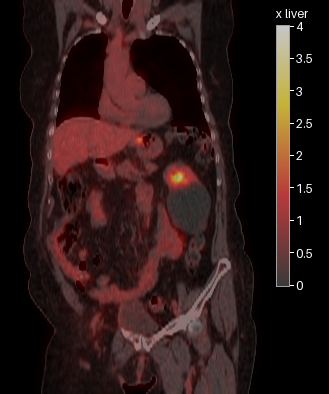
18F-FDG PET/CT, coronal slice; fused image.
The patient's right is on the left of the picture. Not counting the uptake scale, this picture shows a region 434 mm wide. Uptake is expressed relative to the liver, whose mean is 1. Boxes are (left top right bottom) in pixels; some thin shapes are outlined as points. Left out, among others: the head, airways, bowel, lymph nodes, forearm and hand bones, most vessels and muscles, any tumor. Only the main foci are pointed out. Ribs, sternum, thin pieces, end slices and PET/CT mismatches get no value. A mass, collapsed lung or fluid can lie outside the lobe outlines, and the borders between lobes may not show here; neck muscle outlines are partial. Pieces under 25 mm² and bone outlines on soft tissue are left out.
The plane lies in the middle of the trunk.
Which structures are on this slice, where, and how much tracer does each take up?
The bladder is at (118 300 157 334), up to 0.7 x liver. Left kidney (166 163 197 187): about 1.2 x liver. Liver (51 116 138 174): mean uptake on this slice 0.9 times the whole liver's mean. Lower lobe of the left lung, (173 100 208 133), about 0.1 x liver. The lower lobe of the right lung is at (78 113 92 115) and (94 116 98 118). Middle lobe of the right lung, (57 84 101 121), about 0.2 x liver. Upper lobe of the left lung, (132 34 199 118), about 0.1 x liver. Upper lobe of the right lung (61 34 107 90): about 0.2 x liver. The pancreas is at (116 159 135 177) and (144 163 157 174), about 0.6 x liver. Stomach with its contents (135 131 163 162) and (99 166 113 177): about 0.7 x liver; in or next to it: up to 2.1 x liver. Left lobe of the thyroid at (128 6 135 21). Right lobe of the thyroid at (114 0 121 18). Heart muscle, (131 94 171 127), about 0.5 x liver. Right atrium (96 91 119 121): about 0.7 x liver. Left ventricle (139 100 166 124) and (132 103 136 108): about 0.5 x liver. Right ventricle, (118 109 137 127), about 0.6 x liver. The aorta is at (104 50 134 105) and (144 213 148 224), about 0.8 x liver. Left external iliac artery at (171 300 176 305). The right external iliac or femoral artery is at (91 316 98 330). Left external iliac or femoral vein at (174 306 177 315). Portal or splenic vein: (134 172 144 174). The pulmonary trunk is at (126 72 144 96), about 0.8 x liver. The left gluteus medius is at (219 272 234 321), about 0.2 x liver. The left gluteus minimus is at (209 285 220 324), about 0.2 x liver. Left iliopsoas muscle outline 214,269 210,284 203,288 197,299 190,306 190,309 187,312 179,312 179,285 184,288 187,294 189,291 195,291 196,288 203,288 and (195 331 209 355): about 0.2 x liver. Left iliac bone, acetabulum and pubis, outline 220,260 228,260 230,268 224,274 221,274 216,281 210,296 203,303 200,315 191,315 186,327 179,327 178,330 173,330 172,334 163,334 149,347 148,352 147,349 144,349 142,338 154,338 162,328 167,327 169,322 178,319 179,316 186,316 190,312 198,297 211,284, about 0.3 x liver. The right pubis is at (122 328 140 349). The left clavicle is at (148 16 159 30). The right clavicle is at (97 13 104 24). Left femur at (188 319 200 334). The right ribs are at (89 28 99 33) and (75 38 79 43) and (63 56 66 62) and (58 75 61 80) and (56 91 58 96) and (54 106 57 115) and (49 128 53 133) and (48 150 50 158) and (48 175 52 183). Left ribs: (156 31 168 33) and (180 41 184 46) and (190 53 193 58) and (196 69 200 74) and (198 81 200 90) and (201 97 203 102) and (204 113 208 121) and (211 131 214 140) and (216 156 219 162) and (218 178 220 183).
On PET there is increased uptake at (172 172 182 180), in or next to the left kidney (up to 3.5 x liver).